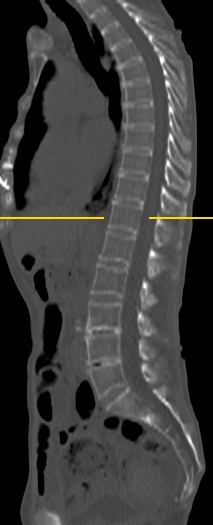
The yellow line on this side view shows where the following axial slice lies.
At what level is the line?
Level: T12.
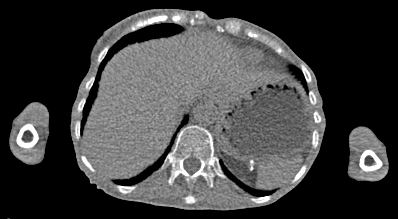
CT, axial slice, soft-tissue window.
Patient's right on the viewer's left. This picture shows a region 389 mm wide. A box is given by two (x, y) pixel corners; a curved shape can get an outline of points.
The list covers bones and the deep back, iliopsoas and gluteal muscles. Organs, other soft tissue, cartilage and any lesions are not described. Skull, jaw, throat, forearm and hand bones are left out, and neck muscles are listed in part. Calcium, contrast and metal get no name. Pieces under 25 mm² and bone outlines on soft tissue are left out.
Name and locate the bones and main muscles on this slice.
Structures:
- Part of T11: (187, 197)-(193, 202)
- T12 vertebra: (168, 126)-(213, 186)
- Left 6th rib: (302, 67)-(310, 79)
- Left 7th rib: (310, 92)-(315, 103)
- Left 8th rib: (315, 112)-(320, 122)
- Left 9th rib: (313, 130)-(318, 145)
- Left 10th rib: (295, 166)-(306, 180)
- Left 11th rib: (253, 197)-(269, 202)
- Left 12th rib: (213, 160)-(226, 177)
- Right 6th rib: (99, 47)-(107, 60)
- Right 7th rib: (87, 78)-(93, 88)
- Right 8th rib: (79, 100)-(84, 109)
- Right 9th rib: (76, 123)-(80, 137)
- Right 10th rib: (82, 157)-(93, 171)
- Right 11th rib: (117, 186)-(132, 193)
- Right 12th rib: (165, 156)-(170, 163)
- Left humerus: (360, 150)-(381, 171)
- Right humerus: (17, 124)-(37, 147)
- Left deep back muscles: (196, 184)-(244, 206)
- Right deep back muscles: (141, 177)-(186, 200)